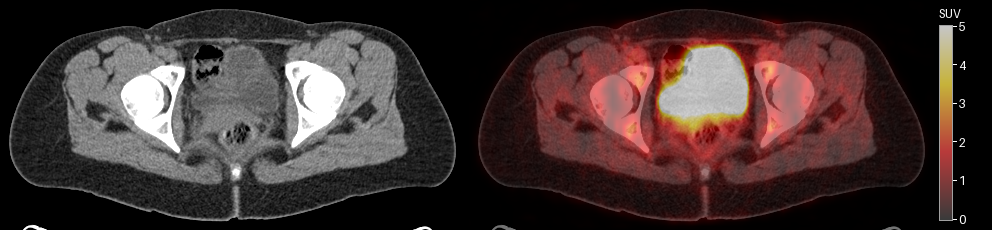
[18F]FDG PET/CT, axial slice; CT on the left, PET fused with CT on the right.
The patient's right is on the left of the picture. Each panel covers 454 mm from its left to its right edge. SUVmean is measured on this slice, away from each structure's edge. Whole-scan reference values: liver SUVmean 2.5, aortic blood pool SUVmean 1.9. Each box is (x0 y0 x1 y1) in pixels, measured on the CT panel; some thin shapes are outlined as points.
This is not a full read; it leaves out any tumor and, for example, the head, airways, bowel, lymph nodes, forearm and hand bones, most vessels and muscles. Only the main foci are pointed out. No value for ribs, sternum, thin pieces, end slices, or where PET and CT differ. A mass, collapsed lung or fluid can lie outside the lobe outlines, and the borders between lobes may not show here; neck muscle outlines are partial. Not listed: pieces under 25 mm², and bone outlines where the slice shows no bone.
The slice passes through the pelvis.
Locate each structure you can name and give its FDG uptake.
Outlined structures:
Urinary bladder: (224 46 276 110) and (196 95 214 107); peak over SUV 5, where the scale ends
Left external iliac or femoral artery: (301 43 309 51)
Right external iliac or femoral artery: (155 46 165 54)
Left external iliac or femoral vein: (287 46 302 59)
Right external iliac or femoral vein: (164 48 177 61)
Left gluteus maximus: (258 118 402 182); SUVmean about 0.6
Right gluteus maximus: outline 78,125 107,134 131,135 149,148 186,165 212,166 215,179 211,182 187,181 126,162 81,153 73,144 73,131; SUVmean about 0.7
Left gluteus medius: (360 75 388 127); SUVmean about 1.1
Right gluteus medius: (66 78 98 125); SUVmean about 0.9
Left gluteus minimus: (349 66 369 114); SUVmean about 0.9
Right gluteus minimus: (93 94 109 111)
Left iliopsoas: (306 38 348 64); SUVmean about 0.8
Right iliopsoas: (115 43 155 67); SUVmean about 0.8
Left hip bone around the acetabulum: outline 292,62 317,66 311,76 307,74 303,78 300,91 303,97 305,89 306,101 313,109 334,112 331,121 312,131 294,147 298,108 286,74 286,65; SUVmean about 1.6
Right hip bone around the acetabulum: (135 66 185 150); SUVmean about 1.8
Coccyx or lowest sacrum: (232 168 238 178)
Left femur: (304 71 344 113); SUVmean about 1.1
Right femur: (121 74 163 118); SUVmean about 1.1
On PET there is increased uptake at (190 46 278 120), in or next to the urinary bladder (peak over SUV 5, where the scale ends).